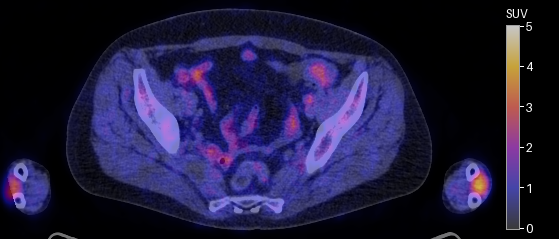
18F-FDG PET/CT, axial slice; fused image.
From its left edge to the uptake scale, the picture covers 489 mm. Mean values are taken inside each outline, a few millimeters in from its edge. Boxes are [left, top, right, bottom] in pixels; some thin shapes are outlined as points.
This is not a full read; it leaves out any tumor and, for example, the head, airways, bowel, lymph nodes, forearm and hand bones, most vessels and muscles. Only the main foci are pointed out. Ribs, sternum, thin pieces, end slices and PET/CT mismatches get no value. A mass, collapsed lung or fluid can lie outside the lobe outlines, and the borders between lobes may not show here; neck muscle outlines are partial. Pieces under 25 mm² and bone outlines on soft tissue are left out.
Pelvis.
The left external iliac artery is at [304, 94, 311, 102]. Right external iliac artery at [188, 91, 196, 100]. Left external iliac vein: [304, 103, 313, 117]. The right external iliac vein is at [184, 95, 196, 114]. The left gluteus maximus is at outline 381,149 393,151 393,160 387,170 302,210 289,210 289,200 295,194 328,174 341,161, SUVmean 0.7. The right gluteus maximus is at outline 95,138 179,175 199,194 207,211 198,213 170,194 127,182 109,173 95,153, SUVmean 0.7. Left gluteus medius outline 386,77 393,78 399,86 402,120 399,134 390,142 340,156 338,154 345,144 377,114: SUVmean 0.8. The right gluteus medius is at outline 106,69 114,71 116,103 123,119 159,156 107,142 95,131 98,81, SUVmean 0.9. Left gluteus minimus, outline 377,74 384,75 385,79 373,114 356,133 345,137 365,108 369,81, SUVmean 0.8. Right gluteus minimus, outline 121,66 130,71 134,108 153,139 144,136 124,110 118,83, SUVmean 0.9. Left iliopsoas outline 358,61 364,64 364,68 347,97 330,116 318,119 309,108 309,97 315,91 328,91 336,86: SUVmean 1.1. Right iliopsoas outline 137,55 145,57 163,80 185,95 185,105 179,113 167,110 155,96 146,72 135,59: SUVmean 0.9. The left ilium is at outline 363,72 367,72 367,86 359,117 337,141 327,160 309,173 306,157 318,127 345,103 355,80, SUVmean 1.4. Right ilium [134, 69, 179, 153]: SUVmean 1.3. Sacrum [209, 195, 283, 213]: SUVmean 0.8.